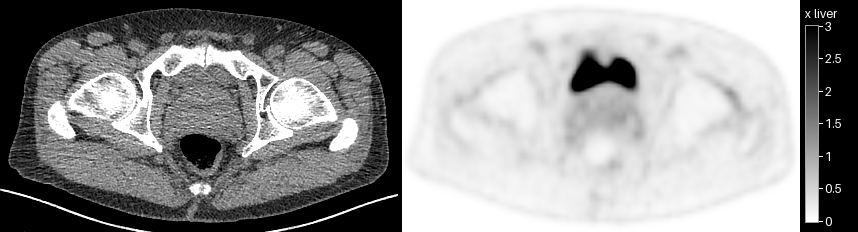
[18F]FDG PET/CT, axial slice; left: CT; right: PET, darker meaning more uptake.
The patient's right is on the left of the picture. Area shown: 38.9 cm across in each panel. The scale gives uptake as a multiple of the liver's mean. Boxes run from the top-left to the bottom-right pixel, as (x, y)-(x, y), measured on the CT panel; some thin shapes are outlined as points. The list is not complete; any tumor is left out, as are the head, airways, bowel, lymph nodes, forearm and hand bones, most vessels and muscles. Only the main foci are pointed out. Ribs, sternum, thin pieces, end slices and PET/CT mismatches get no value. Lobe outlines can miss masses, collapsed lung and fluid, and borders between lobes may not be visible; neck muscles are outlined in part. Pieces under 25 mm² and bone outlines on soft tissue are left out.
The slice passes through the pelvis.
| Structure | Location | Uptake |
|---|---|---|
| bladder | (181, 68)-(229, 84) | peak above the display maximum of 3 x liver |
| left femoral artery | (275, 46)-(283, 55) | - |
| right femoral artery | (129, 41)-(137, 49) | - |
| left femoral vein | (266, 49)-(275, 60) | - |
| right femoral vein | (136, 42)-(145, 54) | - |
| left gluteus maximus | (218, 152)-(360, 206) | about 0.2 x liver |
| right gluteus maximus | (41, 138)-(180, 205) | about 0.2 x liver |
| right gluteus medius | (39, 92)-(46, 106) | - |
| left iliopsoas muscle | (283, 50)-(319, 75) | about 0.3 x liver |
| right iliopsoas muscle | (98, 46)-(128, 66) | about 0.2 x liver |
| left acetabulum, superior pubic ramus and ischium | outline (209, 46) (239, 50) (256, 66) (277, 78) (266, 92) (263, 103) (292, 127) (289, 137) (273, 140) (244, 157) (243, 149) (256, 132) (256, 82) (251, 77) (236, 77) (233, 66) (221, 56) (212, 55) (206, 60) | about 0.3 x liver |
| right acetabulum, superior pubic ramus and ischium | outline (181, 44) (202, 47) (202, 63) (191, 50) (183, 49) (169, 75) (155, 71) (149, 78) (152, 95) (149, 129) (160, 146) (158, 151) (119, 131) (113, 126) (113, 121) (134, 109) (136, 99) (143, 98) (143, 89) (136, 76) (142, 75) (141, 72) (170, 47) | about 0.3 x liver |
| coccyx or lowest sacrum | (190, 183)-(211, 194) | - |
| left femur | (270, 78)-(358, 151) | about 0.2 x liver |
| right femur | (47, 72)-(136, 138) | about 0.2 x liver |
Increased uptake in or close to the bladder lies at (169, 53)-(233, 91); peak above the display maximum of 3 x liver. The bladder's area of uptake on PET is larger than its outline on the CT.